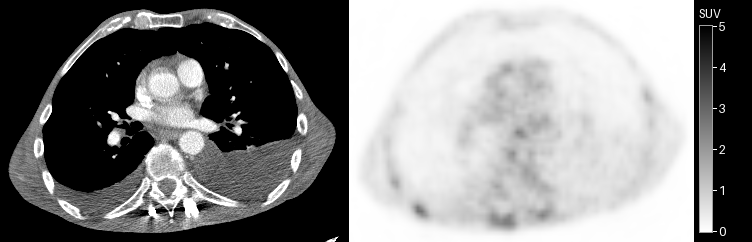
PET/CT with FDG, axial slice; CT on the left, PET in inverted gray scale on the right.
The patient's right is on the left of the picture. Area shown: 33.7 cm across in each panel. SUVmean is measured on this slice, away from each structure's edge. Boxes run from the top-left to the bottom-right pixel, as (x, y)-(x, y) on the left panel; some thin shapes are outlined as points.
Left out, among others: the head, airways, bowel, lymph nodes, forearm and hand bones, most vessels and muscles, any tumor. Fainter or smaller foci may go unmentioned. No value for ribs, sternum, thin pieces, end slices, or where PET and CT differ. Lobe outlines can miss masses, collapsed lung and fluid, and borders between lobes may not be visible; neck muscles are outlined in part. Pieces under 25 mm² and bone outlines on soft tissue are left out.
Thoracic level.
The left lower lobe is at (237, 103)-(296, 146) and (213, 128)-(230, 146) and (212, 117)-(219, 121), SUVmean about 0.3. Right lower lobe (43, 129)-(144, 192): SUVmean about 0.3. Right middle lobe (43, 80)-(133, 134): SUVmean about 0.3. Left upper lobe (163, 23)-(294, 116): SUVmean about 0.2. The right upper lobe is at (59, 29)-(174, 84), SUVmean about 0.2. Left atrium, (158, 102)-(191, 124), SUVmean about 1.1. Right atrium: (138, 72)-(145, 85). Aorta (149, 72)-(179, 96) and (180, 131)-(203, 155): SUVmean about 0.9. Pulmonary artery (176, 59)-(203, 87): SUVmean about 1.0. The left deep back muscles are at (200, 207)-(222, 220). Right deep back muscles (120, 214)-(155, 230): SUVmean about 1.1. The sternum is at (145, 13)-(181, 26). Vertebrae (parts of two levels): (152, 146)-(169, 151) and outline (150, 168) (151, 168) (151, 173) (152, 175) (156, 177) (159, 177) (160, 176) (166, 176) (167, 174) (168, 174) (169, 176) (177, 176) (177, 178) (180, 180) (180, 182) (182, 183) (182, 184) (184, 186) (185, 186) (185, 190) (184, 190) (182, 192) (182, 193) (180, 194) (180, 195) (176, 195) (175, 193) (173, 193) (173, 191) (174, 191) (176, 188) (176, 180) (174, 178) (170, 178) (169, 176) (164, 176) (163, 178) (161, 178) (160, 179) (156, 179) (155, 180) (155, 185) (157, 186) (157, 188) (159, 189) (159, 190) (161, 192) (162, 192) (162, 195) (160, 195) (159, 196) (153, 196) (152, 195) (150, 195) (150, 191) (152, 190) (152, 185) (153, 184) (153, 182) (155, 181) (155, 179) (153, 178) (153, 176) (152, 174) (150, 173) (150, 171) (149, 170) and (158, 194)-(182, 215). Right ribs: (63, 35)-(97, 73) and (39, 105)-(51, 124) and (35, 139)-(43, 156) and (43, 171)-(52, 193) and outline (145, 177) (151, 183) (141, 197) (144, 202) (134, 209) (109, 218) (107, 214) (128, 200) and (59, 200)-(83, 218). Left ribs: (221, 14)-(260, 39) and (277, 54)-(286, 71) and (298, 114)-(306, 134) and (292, 149)-(300, 171) and outline (189, 172) (200, 185) (231, 200) (234, 204) (220, 204) (203, 198) (186, 183) (185, 177) and (264, 180)-(288, 204).